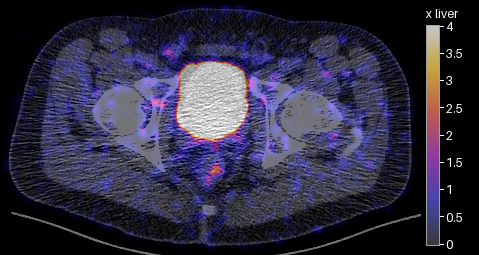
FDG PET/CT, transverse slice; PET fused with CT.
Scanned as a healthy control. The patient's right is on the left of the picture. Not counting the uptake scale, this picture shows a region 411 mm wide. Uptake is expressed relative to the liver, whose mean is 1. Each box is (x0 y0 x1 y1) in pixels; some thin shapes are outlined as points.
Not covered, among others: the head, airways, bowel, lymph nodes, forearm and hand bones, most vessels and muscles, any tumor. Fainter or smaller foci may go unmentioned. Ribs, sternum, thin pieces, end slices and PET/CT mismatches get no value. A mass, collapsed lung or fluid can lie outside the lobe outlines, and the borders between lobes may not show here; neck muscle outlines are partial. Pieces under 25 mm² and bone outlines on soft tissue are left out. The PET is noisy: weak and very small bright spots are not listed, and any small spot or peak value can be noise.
Pelvis.
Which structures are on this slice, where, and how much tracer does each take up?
The urinary bladder is at (184 63 243 128), peak over 4 x liver, where the scale ends. The left external iliac or femoral artery is at (292 58 302 67). Right external iliac or femoral artery: (135 51 145 61). The left external iliac or femoral vein is at (277 58 293 72). Right external iliac or femoral vein at (144 55 159 69). The left gluteus maximus is at (227 150 379 224), mean uptake 0.2 times the liver's. Right gluteus maximus (44 135 185 220): mean uptake 0.2 times the liver's. The right gluteus medius is at (47 76 80 143), mean uptake 0.3 times the liver's. Right gluteus minimus: (74 102 96 134). The left iliopsoas is at (303 61 339 97), mean uptake 0.4 times the liver's. Right iliopsoas, (109 47 136 74), mean uptake 0.4 times the liver's. Left acetabulum, superior pubic ramus and ischium (249 78 305 169): mean uptake 0.5 times the liver's. The right hip bone around the acetabulum is at outline 175,76 176,87 163,102 160,113 157,143 161,171 146,158 118,143 114,133 136,130 149,123 152,104 132,89 135,82 143,78 170,79, mean uptake 0.5 times the liver's. The coccyx or lowest sacrum is at (203 205 214 215). Left femur, (281 90 343 140) and (343 126 361 156), mean uptake 0.2 times the liver's. Right femur (93 85 145 135): mean uptake 0.2 times the liver's.
Increased uptake in or close to the urinary bladder lies at (176 61 248 141); peak over 4 x liver, where the scale ends. The bladder's area of uptake on PET is larger than its outline on the CT.
Further areas of uptake in the abdomen or pelvis: (210 165 221 173); peak uptake 3.0 times the liver's mean.